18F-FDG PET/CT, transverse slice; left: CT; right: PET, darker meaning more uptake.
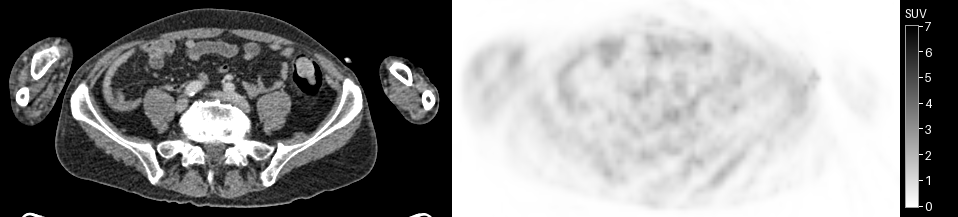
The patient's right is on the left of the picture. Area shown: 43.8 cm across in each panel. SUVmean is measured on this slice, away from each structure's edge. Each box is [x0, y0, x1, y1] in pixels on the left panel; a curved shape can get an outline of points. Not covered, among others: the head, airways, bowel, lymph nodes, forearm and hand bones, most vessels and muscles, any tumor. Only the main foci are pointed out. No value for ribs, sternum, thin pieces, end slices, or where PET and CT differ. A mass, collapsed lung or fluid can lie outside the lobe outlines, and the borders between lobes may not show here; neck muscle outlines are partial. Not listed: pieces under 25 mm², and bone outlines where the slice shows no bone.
Pelvis.
[{"structure": "left common iliac artery", "location": "[225, 83, 235, 89]"}, {"structure": "right iliac artery", "location": "[184, 81, 201, 95]"}, {"structure": "left iliac vein", "location": "[211, 89, 249, 111]"}, {"structure": "right common iliac vein", "location": "[176, 98, 187, 111]"}, {"structure": "left paraspinal muscles", "location": "[219, 169, 258, 196]", "uptake": "mean SUV 0.7"}, {"structure": "right paraspinal muscles", "location": "[165, 166, 207, 194]", "uptake": "mean SUV 0.6"}, {"structure": "left gluteus medius", "location": "outline 353,120 357,120 357,129 341,148 282,174 285,164 294,156", "uptake": "mean SUV 0.6"}, {"structure": "right gluteus medius", "location": "outline 84,126 92,127 132,152 143,171 137,171 99,148 85,134", "uptake": "mean SUV 0.8"}, {"structure": "left psoas muscle", "location": "[257, 92, 289, 128]", "uptake": "mean SUV 1.1"}, {"structure": "left iliacus muscle", "location": "[284, 133, 307, 143] and [319, 96, 338, 126]"}, {"structure": "right psoas muscle", "location": "[144, 89, 173, 126]", "uptake": "mean SUV 0.9"}, {"structure": "left iliac bone", "location": "outline 345,78 360,89 360,111 346,125 291,155 273,182 265,186 261,175 270,165 277,146 293,146 312,138 338,109", "uptake": "mean SUV 1.3"}, {"structure": "right iliac bone", "location": "outline 84,81 93,109 108,127 124,140 152,147 156,163 163,170 155,183 151,183 144,163 135,152 86,120 74,117 71,96", "uptake": "mean SUV 1.2"}, {"structure": "sacrum", "location": "[157, 130, 273, 159]", "uptake": "mean SUV 1.2"}, {"structure": "vertebra", "location": "[182, 101, 249, 132] and [191, 153, 203, 163] and [227, 155, 238, 163] and [208, 172, 212, 180]", "uptake": "mean SUV 1.6"}]